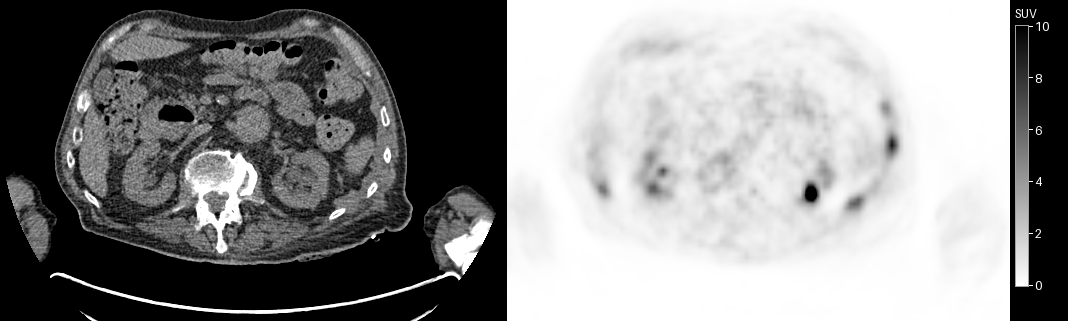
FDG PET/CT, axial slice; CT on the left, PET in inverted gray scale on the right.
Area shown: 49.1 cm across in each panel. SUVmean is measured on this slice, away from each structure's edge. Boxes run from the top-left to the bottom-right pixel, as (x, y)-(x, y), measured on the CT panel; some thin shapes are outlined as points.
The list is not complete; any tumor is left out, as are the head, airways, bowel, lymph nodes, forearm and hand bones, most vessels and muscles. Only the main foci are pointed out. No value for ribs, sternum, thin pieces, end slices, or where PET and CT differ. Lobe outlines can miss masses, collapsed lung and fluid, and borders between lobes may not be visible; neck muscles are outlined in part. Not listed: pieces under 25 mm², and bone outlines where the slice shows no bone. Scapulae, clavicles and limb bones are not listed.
Abdomen.
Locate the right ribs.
At (78, 92)-(88, 110) and (74, 127)-(82, 141) and (67, 151)-(73, 166) and (84, 190)-(97, 206).
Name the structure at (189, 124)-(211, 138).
IVC.
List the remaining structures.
Left kidney: (272, 150)-(328, 207); mean SUV 4.5
Vertebrae (parts of two levels): (186, 151)-(256, 227) and outline (226, 208) (231, 211) (234, 220) (230, 223) (226, 221) (220, 228) (220, 235) (225, 244) (225, 249) (220, 252) (217, 249) (217, 227) (213, 223) (203, 224) (204, 213) (206, 211) (211, 213) (217, 222) (220, 220) (221, 211); mean SUV 2.1
Spleen: (345, 138)-(373, 172); mean SUV 1.8
Right paraspinal muscles: (147, 218)-(214, 249); mean SUV 0.8
Left paraspinal muscles: (229, 210)-(297, 250); mean SUV 0.8
Right kidney: (123, 142)-(176, 206); mean SUV 2.9
Liver: (78, 105)-(108, 195) and (112, 34)-(188, 60); mean SUV 2.0
Left ribs: (381, 107)-(388, 124) and (385, 148)-(390, 161) and (368, 182)-(376, 197) and (329, 208)-(344, 218)
Gallbladder: (94, 70)-(110, 101); mean SUV 1.2
Pancreas: (183, 94)-(199, 109) and (198, 107)-(203, 113)
Aorta: (235, 105)-(268, 141); mean SUV 1.6
Right psoas muscle: (180, 188)-(187, 201)
On PET there is increased uptake at (294, 181)-(312, 204), in or next to the left kidney (peak above the display maximum of SUV 10). Increased uptake in or close to the right kidney lies at (139, 153)-(146, 164), (139, 181)-(155, 195) and (150, 167)-(160, 176); brightest of these: SUV up to 6.9 here.
There is increased uptake at (379, 134)-(390, 156) and (341, 196)-(356, 209) (brightest of these: SUV up to 9.0 here).